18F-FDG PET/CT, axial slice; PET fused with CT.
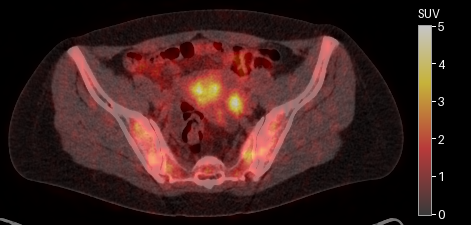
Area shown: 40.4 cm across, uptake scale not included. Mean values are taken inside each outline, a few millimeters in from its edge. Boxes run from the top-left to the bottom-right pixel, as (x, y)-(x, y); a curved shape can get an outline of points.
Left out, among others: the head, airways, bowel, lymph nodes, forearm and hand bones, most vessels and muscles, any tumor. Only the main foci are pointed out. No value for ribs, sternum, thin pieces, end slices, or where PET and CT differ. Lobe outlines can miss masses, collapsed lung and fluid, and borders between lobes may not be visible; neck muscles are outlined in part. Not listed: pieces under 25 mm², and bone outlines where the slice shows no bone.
The slice passes through the pelvis.
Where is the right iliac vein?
At (152, 95)-(163, 106).
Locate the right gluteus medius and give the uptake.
Outline (57, 72) (66, 75) (74, 94) (89, 112) (125, 138) (133, 152) (131, 154) (124, 154) (91, 138) (66, 134) (58, 128) (52, 88) (52, 79); SUVmean about 0.5.
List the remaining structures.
Left ilium: outline (324, 36) (336, 39) (337, 44) (328, 56) (322, 84) (316, 94) (294, 113) (270, 166) (255, 180) (261, 119) (303, 91) (317, 69); SUVmean about 1.4
Right gluteus minimus: outline (67, 62) (73, 64) (86, 91) (113, 120) (101, 117) (78, 97) (66, 74); SUVmean about 0.7
Right gluteus maximus: outline (63, 136) (71, 136) (120, 156) (165, 187) (165, 194) (149, 191) (113, 172) (83, 163) (64, 148); SUVmean about 0.4
Left iliopsoas: (247, 44)-(320, 108); SUVmean about 0.6
Left iliac vein: (244, 93)-(257, 106)
Left gluteus minimus: outline (334, 53) (336, 74) (331, 91) (307, 111) (301, 111) (301, 107) (321, 88); SUVmean about 0.6
Right iliac artery: (154, 84)-(160, 94)
Right iliopsoas: (90, 59)-(153, 111); SUVmean about 0.5
Left gluteus medius: outline (341, 61) (347, 61) (353, 73) (350, 117) (337, 128) (286, 148) (289, 135) (301, 118) (335, 91); SUVmean about 0.5
Sacrum: outline (257, 124) (256, 166) (253, 172) (247, 171) (243, 175) (243, 180) (229, 178) (206, 188) (193, 180) (171, 183) (168, 175) (161, 174) (163, 155) (154, 125) (174, 160) (183, 169) (191, 170) (204, 156) (213, 156) (226, 169) (233, 167); SUVmean about 1.7
Left gluteus maximus: outline (328, 138) (339, 139) (339, 148) (331, 157) (261, 188) (261, 181) (281, 159); SUVmean about 0.4
Right ilium: outline (75, 45) (103, 91) (150, 122) (159, 142) (159, 180) (144, 168) (115, 116) (90, 94) (77, 62) (67, 52); SUVmean about 1.5
Further areas of uptake in the abdomen or pelvis: (231, 98)-(238, 107); peak SUV 4.9 in this picture.